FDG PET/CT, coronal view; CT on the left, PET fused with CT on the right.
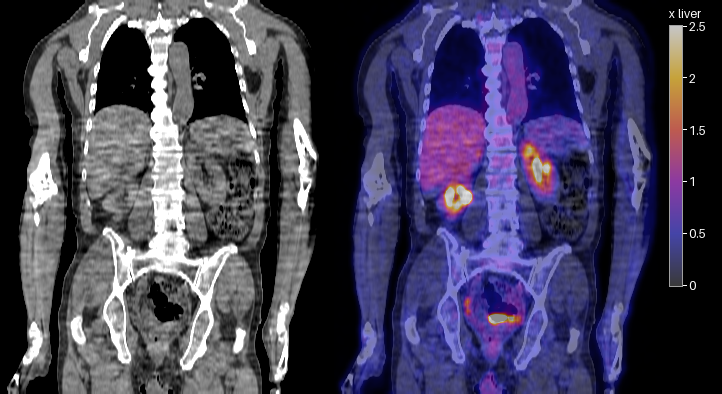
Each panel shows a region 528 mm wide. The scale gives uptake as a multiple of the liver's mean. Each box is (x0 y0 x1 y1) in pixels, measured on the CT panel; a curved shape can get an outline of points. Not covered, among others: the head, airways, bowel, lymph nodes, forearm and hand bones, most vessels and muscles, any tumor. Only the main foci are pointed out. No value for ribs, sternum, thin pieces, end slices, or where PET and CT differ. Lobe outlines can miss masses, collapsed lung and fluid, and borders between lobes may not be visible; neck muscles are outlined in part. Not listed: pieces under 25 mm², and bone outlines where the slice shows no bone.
The plane lies in the back part of the trunk.
[{"structure": "left kidney", "location": "(186 147 225 205)", "uptake": "mean uptake 1.2 times the liver's"}, {"structure": "right kidney", "location": "(104 184 131 221) and (128 184 136 193)", "uptake": "above 2.5 times the liver's mean, the top of the scale"}, {"structure": "liver", "location": "(87 106 149 199)", "uptake": "here 1.0 times the whole liver's mean"}, {"structure": "left lower lobe", "location": "outline 188,22 194,22 197,25 196,37 198,46 207,66 207,74 210,80 223,94 227,94 228,97 235,97 236,100 241,100 245,121 242,118 236,118 235,115 224,115 223,112 221,115 205,115 204,118 196,118 195,121 189,121 195,105 193,91 197,91 199,87 197,78 201,78 203,81 205,75 203,71 195,71 192,74 188,44 185,40 175,40 176,31 182,28 183,25 187,25", "uptake": "mean uptake 0.4 times the liver's"}, {"structure": "right lower lobe", "location": "(95 50 153 115)", "uptake": "mean uptake 0.4 times the liver's"}, {"structure": "left upper lobe", "location": "(191 19 240 99)", "uptake": "mean uptake 0.2 times the liver's"}, {"structure": "right upper lobe", "location": "(99 25 147 71)", "uptake": "mean uptake 0.2 times the liver's"}, {"structure": "spleen", "location": "(191 116 250 155)", "uptake": "mean uptake 0.7 times the liver's"}, {"structure": "aorta", "location": "(169 41 193 124)", "uptake": "mean uptake 0.8 times the liver's"}, {"structure": "left deep back muscles", "location": "(163 3 180 18)", "uptake": "mean uptake 0.5 times the liver's"}, {"structure": "right deep back muscles", "location": "(137 6 156 21)", "uptake": "mean uptake 0.5 times the liver's"}, {"structure": "right gluteus maximus", "location": "(71 285 78 299)"}, {"structure": "left gluteus medius", "location": "(218 253 251 321)", "uptake": "mean uptake 0.3 times the liver's"}, {"structure": "right gluteus medius", "location": "(72 238 109 312)", "uptake": "mean uptake 0.3 times the liver's"}, {"structure": "left psoas", "location": "(184 172 205 243)", "uptake": "mean uptake 0.3 times the liver's"}, {"structure": "left iliopsoas", "location": "(210 250 212 255)"}, {"structure": "right psoas", "location": "(128 175 150 237)", "uptake": "mean uptake 0.3 times the liver's"}, {"structure": "right iliopsoas", "location": "(122 238 127 243)"}, {"structure": "left ilium, acetabulum and ischium", "location": "outline 228,244 234,244 237,247 237,252 231,252 227,256 214,281 209,300 209,309 212,313 213,321 205,341 204,352 202,355 197,356 191,368 181,368 181,356 188,349 191,328 201,305 199,294 194,290 200,269 205,256 209,260 210,256 218,253 222,247 227,247", "uptake": "mean uptake 0.5 times the liver's"}, {"structure": "right ilium, acetabulum and ischium", "location": "(103 228 131 362)", "uptake": "mean uptake 0.5 times the liver's"}, {"structure": "sacrum", "location": "(130 250 201 287)", "uptake": "mean uptake 0.6 times the liver's"}, {"structure": "left femur", "location": "(234 328 244 352)"}, {"structure": "right femur", "location": "(70 316 84 346)"}, {"structure": "left humerus", "location": "(293 119 315 174)", "uptake": "mean uptake 0.2 times the liver's"}, {"structure": "right humerus", "location": "(29 153 56 196)", "uptake": "mean uptake 0.2 times the liver's"}, {"structure": "left scapula", "location": "outline 238,0 245,0 245,5 241,5 235,15 240,22 245,22 245,37 248,41 253,41 254,52 249,52 244,37 243,25 235,24 234,16 229,8 215,8 214,5 209,8 208,5 205,5 205,3 215,3 216,6 236,6"}, {"structure": "right scapula", "location": "outline 121,3 124,3 121,8 111,8 110,12 103,12 102,15 99,16 99,21 94,25 91,33 89,34 89,46 86,62 82,62 82,59 80,58 81,50 86,49 87,44 89,43 88,34 90,28 95,24 97,18 97,16 94,15 93,12 89,12 89,6 98,6 99,9 107,9 108,6 120,6"}, {"structure": "vertebrae (parts of 15 levels)", "location": "(158 3 160 8) and (155 13 163 24) and (139 19 157 30) and (161 19 177 30) and (159 38 164 40) and (151 38 167 58) and (152 56 166 68) and (155 69 165 83) and (153 84 165 96) and (154 97 169 112) and (152 113 176 130) and (153 131 180 149) and (153 153 182 171) and (151 175 183 193) and (153 194 182 215) and (155 216 184 237) and (150 238 188 255)", "uptake": "mean uptake 0.7 times the liver's"}, {"structure": "right ribs", "location": "outline 121,16 124,16 124,21 121,21 115,30 112,31 110,37 101,49 107,31 111,25 117,21 117,19 121,18 and (128 19 138 27) and (146 34 150 43) and (94 63 98 74) and (91 84 96 93) and (89 100 94 112) and (87 119 91 130) and (84 141 87 152) and (82 169 85 180)"}, {"structure": "left ribs", "location": "(190 13 201 18) and (178 16 187 24) and (218 25 228 37) and (169 34 171 40) and (231 47 237 55) and (235 63 241 74) and (240 81 245 90) and (243 100 248 112) and (250 122 255 137) and (255 150 259 165)"}]
On PET there is increased uptake at (192 147 198 155) and (198 156 215 183), in or next to the left kidney (highest among them: peak above 2.5 times the liver's mean, the top of the scale). Increased uptake in or close to the right kidney lies at (111 184 137 209); peak above 2.5 times the liver's mean, the top of the scale.
There is also increased uptake at (155 313 179 324) (peak above 2.5 times the liver's mean, the top of the scale).